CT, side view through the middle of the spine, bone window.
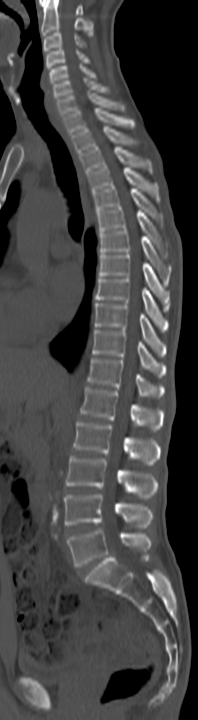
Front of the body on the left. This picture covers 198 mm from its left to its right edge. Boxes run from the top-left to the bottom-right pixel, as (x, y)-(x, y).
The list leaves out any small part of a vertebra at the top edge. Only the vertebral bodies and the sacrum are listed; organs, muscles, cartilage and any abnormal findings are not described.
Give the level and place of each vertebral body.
The vertebral bodies shown are:
C2: (42, 0)-(58, 35) (cut by the top edge)
C3: (43, 34)-(61, 49)
C4: (46, 51)-(63, 65)
C5: (50, 67)-(66, 80)
C6: (54, 82)-(71, 95)
C7: (58, 99)-(75, 112)
T1: (64, 114)-(83, 131)
T2: (73, 131)-(92, 149)
T3: (81, 150)-(102, 169)
T4: (89, 169)-(110, 188)
T5: (95, 189)-(117, 208)
T6: (99, 210)-(124, 230)
T7: (100, 231)-(128, 251)
T8: (100, 255)-(130, 275)
T9: (98, 279)-(130, 299)
T10: (96, 306)-(127, 327)
T11: (93, 330)-(125, 354)
T12: (90, 360)-(122, 384)
L1: (81, 388)-(117, 416)
L2: (74, 423)-(110, 452)
L3: (67, 459)-(105, 485)
L4: (64, 495)-(100, 524)
L5: (68, 531)-(107, 565)
Sacrum and coccyx: (84, 555)-(177, 704)